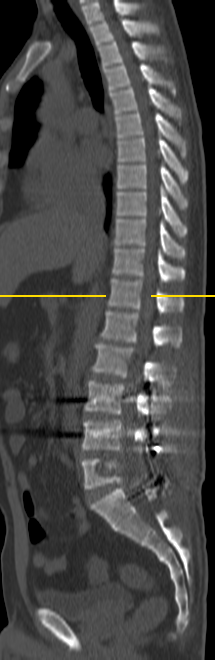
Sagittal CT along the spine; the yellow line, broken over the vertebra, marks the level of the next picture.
Level: T12.
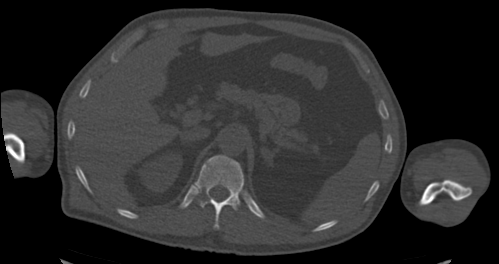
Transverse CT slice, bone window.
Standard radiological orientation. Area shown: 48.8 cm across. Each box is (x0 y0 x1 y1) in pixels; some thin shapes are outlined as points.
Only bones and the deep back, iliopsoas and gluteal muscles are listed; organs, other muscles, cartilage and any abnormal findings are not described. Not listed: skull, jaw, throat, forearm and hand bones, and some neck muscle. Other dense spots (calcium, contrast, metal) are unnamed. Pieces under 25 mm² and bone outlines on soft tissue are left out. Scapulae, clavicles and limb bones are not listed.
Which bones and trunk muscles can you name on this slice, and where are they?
[{"structure": "T12 vertebra", "location": "(195 156 243 227)"}, {"structure": "left 8th rib", "location": "(378 100 388 117)"}, {"structure": "left 9th rib", "location": "(385 135 391 151)"}, {"structure": "left 10th rib", "location": "(365 180 379 200)"}, {"structure": "left 11th rib", "location": "(314 220 336 230)"}, {"structure": "left 12th rib", "location": "(241 190 263 217)"}, {"structure": "right 8th rib", "location": "(80 80 90 96)"}, {"structure": "right 9th rib", "location": "(67 120 74 137)"}, {"structure": "right 10th rib", "location": "(75 166 91 193)"}, {"structure": "right 11th rib", "location": "(117 209 136 217)"}, {"structure": "right 12th rib", "location": "(180 185 198 207)"}, {"structure": "left deep back muscles", "location": "(223 209 293 242)"}, {"structure": "right deep back muscles", "location": "(152 208 213 231)"}]